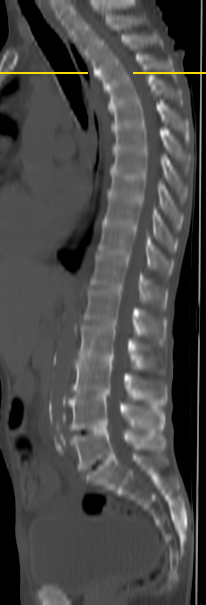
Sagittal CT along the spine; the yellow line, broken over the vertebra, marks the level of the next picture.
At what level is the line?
Level: T4.
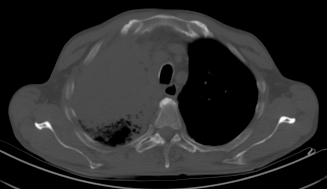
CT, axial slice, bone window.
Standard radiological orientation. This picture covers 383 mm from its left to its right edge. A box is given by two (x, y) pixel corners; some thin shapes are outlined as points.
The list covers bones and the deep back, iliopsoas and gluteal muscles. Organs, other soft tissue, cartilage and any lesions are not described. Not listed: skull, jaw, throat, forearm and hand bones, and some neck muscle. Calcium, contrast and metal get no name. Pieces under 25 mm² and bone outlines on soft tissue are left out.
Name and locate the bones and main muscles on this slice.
The part of T3 is at (163, 98)-(172, 101). The T4 vertebra is at (155, 102)-(180, 129) and (165, 151)-(168, 167). Part of T5 at (136, 133)-(163, 152) and (179, 143)-(194, 152) and (171, 134)-(180, 141). Left 2nd rib at (229, 46)-(244, 61). Left 3rd rib at (257, 81)-(264, 92). Left 4th rib at (256, 103)-(263, 116). Left 5th rib: outline (183, 127) (184, 133) (191, 140) (205, 147) (221, 147) (245, 131) (249, 134) (230, 150) (209, 152) (196, 149) (184, 141) (180, 134). Right 2nd rib at (84, 43)-(100, 63). The right 3rd rib is at (66, 83)-(73, 98). The right 4th rib is at (66, 109)-(75, 120). Right 5th rib at (77, 133)-(107, 152) and (128, 126)-(153, 148). Sternum: (140, 14)-(190, 34). Left scapula at outline (281, 116) (292, 117) (295, 120) (291, 124) (281, 123) (268, 138) (249, 148) (244, 153) (243, 163) (225, 161) (267, 137) (274, 130). Right scapula: outline (44, 121) (50, 123) (57, 137) (64, 144) (78, 150) (92, 162) (99, 165) (92, 168) (89, 161) (81, 153) (61, 144) (48, 128) (38, 129) (35, 126) (36, 122). Left deep back muscles: (170, 147)-(192, 162). The right deep back muscles are at (133, 148)-(162, 166).